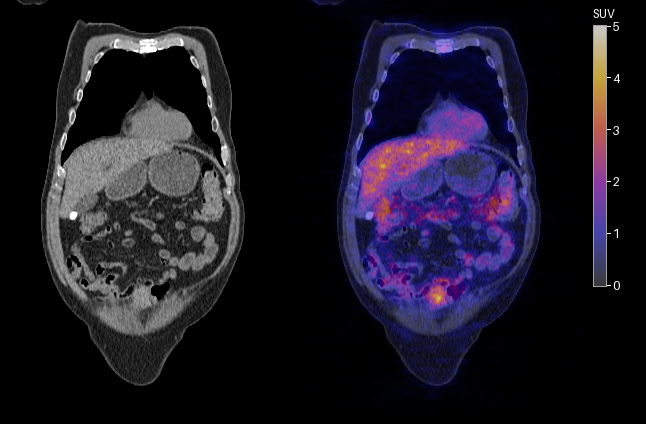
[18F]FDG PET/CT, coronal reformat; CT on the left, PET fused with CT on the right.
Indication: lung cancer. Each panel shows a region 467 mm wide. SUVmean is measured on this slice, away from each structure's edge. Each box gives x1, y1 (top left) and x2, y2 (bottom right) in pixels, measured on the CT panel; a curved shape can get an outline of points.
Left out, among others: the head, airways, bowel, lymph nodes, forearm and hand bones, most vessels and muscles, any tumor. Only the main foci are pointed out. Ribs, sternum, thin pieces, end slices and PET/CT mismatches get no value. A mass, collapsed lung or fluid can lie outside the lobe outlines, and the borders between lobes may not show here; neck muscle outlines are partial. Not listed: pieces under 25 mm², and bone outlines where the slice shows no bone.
The plane lies in the front part of the trunk.
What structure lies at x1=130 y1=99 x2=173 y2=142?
Right ventricle, mean SUV 1.5, below the liver.
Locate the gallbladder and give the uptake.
At x1=74 y1=193 x2=97 y2=213; mean SUV 2.3, similar to the liver.
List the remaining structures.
Heart muscle: x1=163 y1=109 x2=193 y2=140
Stomach with its contents: x1=105 y1=150 x2=198 y2=200; mean SUV 0.8, well below the liver
Lower lobe of the right lung: x1=62 y1=148 x2=73 y2=162
Sternum: x1=138 y1=39 x2=158 y2=52
Middle lobe of the right lung: x1=65 y1=90 x2=134 y2=147; mean SUV 0.3, well below the liver
Liver: x1=60 y1=139 x2=170 y2=217; mean SUV 2.3
Left ribs: x1=190 y1=56 x2=197 y2=67 and x1=201 y1=77 x2=205 y2=85 and x1=207 y1=96 x2=211 y2=108 and x1=212 y1=118 x2=217 y2=130
Left ventricle: x1=169 y1=114 x2=189 y2=136; mean SUV 1.7, below the liver
Upper lobe of the left lung: outline 171,47 181,47 188,54 188,59 193,68 197,69 199,80 206,96 209,127 218,139 220,162 212,146 204,142 194,130 194,122 191,116 184,110 175,108 165,102 155,93 151,85 145,61 146,56 158,51 167,51; mean SUV 0.3, well below the liver
Right ribs: x1=94 y1=53 x2=101 y2=61 and x1=86 y1=71 x2=89 y2=80 and x1=76 y1=90 x2=82 y2=100 and x1=69 y1=111 x2=75 y2=123 and x1=60 y1=133 x2=66 y2=149 and x1=57 y1=165 x2=61 y2=175
Upper lobe of the right lung: x1=84 y1=49 x2=150 y2=98; mean SUV 0.3, well below the liver